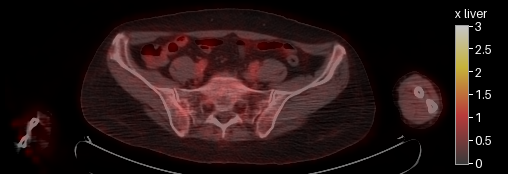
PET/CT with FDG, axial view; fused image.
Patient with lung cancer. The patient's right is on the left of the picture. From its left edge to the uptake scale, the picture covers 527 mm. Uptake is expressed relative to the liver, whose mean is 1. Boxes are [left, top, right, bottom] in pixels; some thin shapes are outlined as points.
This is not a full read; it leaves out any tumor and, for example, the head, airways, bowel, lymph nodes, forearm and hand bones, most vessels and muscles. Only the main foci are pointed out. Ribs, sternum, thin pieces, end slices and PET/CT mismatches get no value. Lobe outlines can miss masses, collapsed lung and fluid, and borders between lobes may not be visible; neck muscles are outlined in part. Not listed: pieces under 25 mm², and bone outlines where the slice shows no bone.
Pelvic level.
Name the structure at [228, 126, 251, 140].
Left deep back muscles, mean uptake 0.3 times the liver's.
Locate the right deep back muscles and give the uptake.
At [192, 124, 218, 140]; mean uptake 0.4 times the liver's.
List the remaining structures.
Right iliac vein: [193, 65, 201, 75]
Sacrum: [175, 77, 271, 136]; mean uptake 0.5 times the liver's
Right iliopsoas: [137, 57, 195, 87]; mean uptake 0.3 times the liver's
Right ilium: outline 122,33 127,38 126,54 130,64 154,85 174,89 175,100 188,119 187,131 183,136 172,128 159,95 110,57 114,50 113,40; mean uptake 0.5 times the liver's
Left gluteus maximus: [274, 121, 302, 134]
Left ilium: outline 336,44 344,49 344,54 332,76 321,84 289,97 278,112 272,128 265,136 260,137 257,133 257,121 272,101 273,92 295,91 320,77 327,68; mean uptake 0.4 times the liver's
Left gluteus medius: outline 342,69 346,72 346,83 334,98 292,120 279,121 280,114 292,99 327,84; mean uptake 0.2 times the liver's
Left iliopsoas: [256, 60, 325, 89]; mean uptake 0.3 times the liver's
Left iliac artery: [250, 61, 258, 69]
Right gluteus maximus: [144, 109, 167, 127]
Right gluteus medius: outline 110,61 151,92 161,102 165,113 158,113 126,91 111,73 108,65; mean uptake 0.3 times the liver's
Right iliac artery: [196, 60, 205, 66]
Left iliac vein: [244, 71, 255, 80]